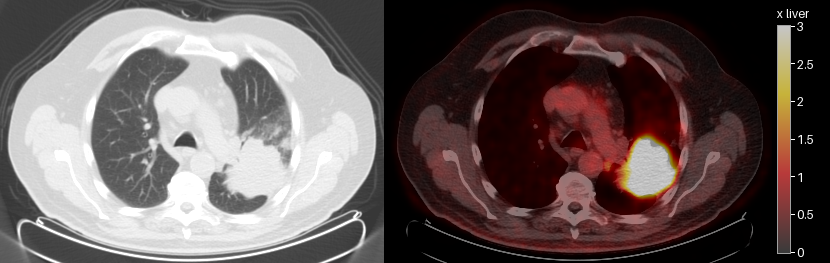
FDG PET/CT, transverse slice (lung window); left: CT; right: fused PET/CT.
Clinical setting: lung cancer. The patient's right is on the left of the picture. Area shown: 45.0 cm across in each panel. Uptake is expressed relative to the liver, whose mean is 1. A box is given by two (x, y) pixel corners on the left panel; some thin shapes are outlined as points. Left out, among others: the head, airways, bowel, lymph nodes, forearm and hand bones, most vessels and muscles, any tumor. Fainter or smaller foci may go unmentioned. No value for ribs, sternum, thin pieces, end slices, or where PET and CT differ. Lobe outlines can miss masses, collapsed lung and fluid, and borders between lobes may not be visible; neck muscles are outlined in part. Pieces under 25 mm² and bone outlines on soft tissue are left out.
The slice passes through the chest.
Left lower lobe, (208, 172)-(262, 213), mean uptake 0.3 times the liver's. Right lower lobe: outline (177, 167) (166, 184) (166, 198) (157, 204) (149, 206) (157, 197) (164, 182). The left upper lobe is at (221, 59)-(290, 140), mean uptake 0.3 times the liver's. Right upper lobe, (91, 48)-(188, 207), mean uptake 0.2 times the liver's. The aorta is at (168, 86)-(198, 115) and (190, 152)-(214, 176), mean uptake 0.8 times the liver's. The pulmonary artery is at (199, 109)-(228, 158), mean uptake 0.8 times the liver's. Left deep back muscles, (191, 221)-(221, 236), mean uptake 0.4 times the liver's. The right deep back muscles are at (150, 218)-(180, 235), mean uptake 0.3 times the liver's. Left scapula at outline (322, 152) (329, 152) (331, 157) (318, 167) (314, 179) (290, 201) (285, 213) (282, 215) (290, 198) (314, 176) (318, 157). The right scapula is at outline (57, 150) (62, 150) (68, 154) (75, 179) (106, 218) (100, 217) (98, 209) (75, 183) (68, 163) (56, 158) (55, 152). Sternum at (176, 36)-(226, 61). The vertebrae (parts of two levels) are at (175, 173)-(200, 184) and (159, 182)-(218, 224) and (183, 229)-(189, 237). Right ribs at (119, 41)-(143, 63) and (86, 99)-(94, 121) and (84, 144)-(92, 165) and (94, 181)-(107, 198) and (167, 195)-(172, 205) and (119, 208)-(143, 215). Left ribs: (253, 53)-(276, 79) and (292, 105)-(298, 132) and (291, 147)-(299, 170) and (273, 187)-(288, 205) and (229, 215)-(258, 222).
An area of increased uptake lies in the chest, left of the midline, covering (232, 134)-(289, 198); peak above 3 times the liver's mean, the top of the scale.